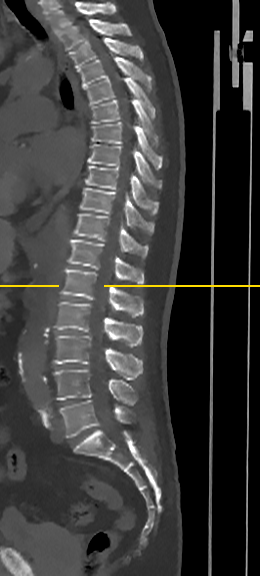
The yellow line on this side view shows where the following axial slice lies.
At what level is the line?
The slice is at L1.
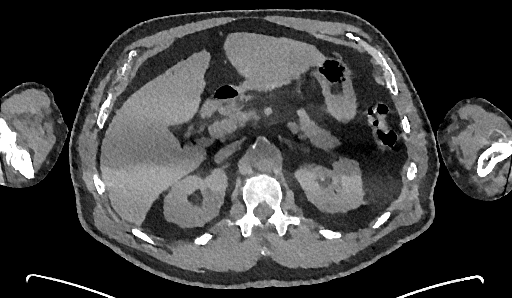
Axial CT, soft-tissue window.
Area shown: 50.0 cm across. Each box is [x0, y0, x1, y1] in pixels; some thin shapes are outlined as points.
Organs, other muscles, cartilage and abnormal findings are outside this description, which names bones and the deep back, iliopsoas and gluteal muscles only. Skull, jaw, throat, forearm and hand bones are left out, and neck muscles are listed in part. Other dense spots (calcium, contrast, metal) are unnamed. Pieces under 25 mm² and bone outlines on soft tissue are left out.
Structures:
L1 vertebra: [227, 174, 300, 233]
Left 8th rib: [388, 72, 397, 94]
Left 9th rib: [403, 117, 410, 133]
Left 10th rib: [408, 163, 416, 179]
Left 11th rib: [374, 212, 390, 228]
Left 12th rib: [320, 230, 341, 237]
Right 9th rib: [97, 98, 108, 128]
Right 10th rib: [94, 177, 103, 194]
Right 11th rib: [132, 229, 153, 243]
Right 12th rib: [194, 234, 211, 243]
Left humerus: [477, 133, 511, 178]
Right humerus: [0, 117, 34, 178]
Left deep back muscles: [272, 226, 351, 265]
Right deep back muscles: [175, 231, 257, 268]
Left psoas: [288, 192, 291, 205]
Right psoas: [232, 192, 240, 214]